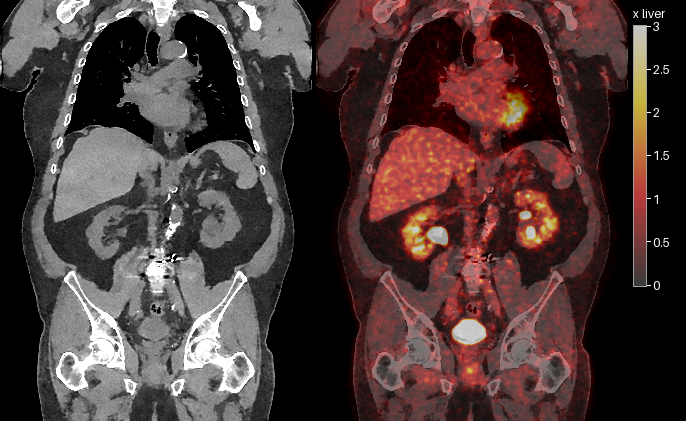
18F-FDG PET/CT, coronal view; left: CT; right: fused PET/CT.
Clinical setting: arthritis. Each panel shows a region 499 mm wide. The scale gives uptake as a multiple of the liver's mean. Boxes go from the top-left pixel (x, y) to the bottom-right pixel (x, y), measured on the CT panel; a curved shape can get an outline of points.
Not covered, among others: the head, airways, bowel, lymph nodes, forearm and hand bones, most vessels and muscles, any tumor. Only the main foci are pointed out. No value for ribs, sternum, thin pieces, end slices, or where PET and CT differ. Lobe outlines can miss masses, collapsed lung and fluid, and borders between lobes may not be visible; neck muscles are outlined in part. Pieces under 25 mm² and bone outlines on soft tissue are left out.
The plane lies in the middle of the trunk.
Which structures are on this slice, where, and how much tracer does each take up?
| Structure | Location | Uptake |
|---|---|---|
| left adrenal gland | (184, 177) to (190, 189) | - |
| right adrenal gland | (140, 181) to (144, 185) | - |
| urinary bladder | (140, 319) to (168, 338) | peak above 3 times the liver's mean, the top of the scale |
| left kidney | (198, 189) to (240, 246) | mean uptake 1.9 times the liver's |
| right kidney | (85, 205) to (123, 258) | mean uptake 1.9 times the liver's |
| liver | (52, 126) to (157, 220) | mean uptake on this slice 1.1 times the whole liver's mean |
| left lower lobe | (185, 122) to (254, 150) | mean uptake 0.1 times the liver's |
| right lower lobe | (65, 104) to (153, 141) | mean uptake 0.3 times the liver's |
| right middle lobe | (74, 92) to (131, 110) | mean uptake 0.3 times the liver's |
| left upper lobe | (175, 14) to (247, 128) | mean uptake 0.3 times the liver's |
| right upper lobe | (76, 16) to (145, 96) | mean uptake 0.2 times the liver's |
| spleen | (197, 141) to (256, 188) | mean uptake 0.5 times the liver's |
| stomach | (190, 156) to (199, 166) | - |
| myocardium | (196, 116) to (199, 121) | peak above 3 times the liver's mean, the top of the scale |
| left atrium | (143, 91) to (187, 124) | mean uptake 0.9 times the liver's |
| aorta | (166, 201) to (182, 234) and (161, 40) to (185, 56) and (169, 186) to (174, 189) | mean uptake 0.8 times the liver's |
| left iliac vein | (165, 280) to (184, 315) | mean uptake 1.0 times the liver's |
| right iliac vein | (129, 279) to (144, 316) | mean uptake 0.8 times the liver's |
| inferior vena cava | (138, 150) to (153, 196) and (147, 209) to (157, 245) | - |
| portal and splenic vein | (210, 171) to (219, 179) | - |
| pulmonary artery | (131, 60) to (189, 96) | mean uptake 0.8 times the liver's |
| left gluteus maximus | (225, 406) to (239, 420) | mean uptake 0.3 times the liver's |
| right gluteus maximus | (71, 404) to (83, 420) | mean uptake 0.3 times the liver's |
| left gluteus medius | (232, 286) to (255, 348) | mean uptake 0.4 times the liver's |
| right gluteus medius | (51, 289) to (74, 358) | mean uptake 0.4 times the liver's |
| left gluteus minimus | (220, 301) to (234, 349) | mean uptake 0.2 times the liver's |
| right gluteus minimus | (69, 294) to (88, 351) | mean uptake 0.2 times the liver's |
| left iliopsoas | (179, 254) to (232, 315) | mean uptake 0.4 times the liver's |
| right iliopsoas | (80, 250) to (140, 315) | mean uptake 0.3 times the liver's |
| left ilium and acetabulum | outline (238, 270) (242, 272) (246, 279) (221, 314) (217, 325) (219, 336) (216, 343) (202, 343) (196, 348) (193, 346) (192, 350) (196, 350) (199, 358) (204, 363) (195, 368) (185, 369) (183, 363) (184, 347) (194, 321) (224, 298) | mean uptake 0.3 times the liver's |
| left ischium | (171, 377) to (183, 395) | mean uptake 0.3 times the liver's |
| right ilium and acetabulum | outline (70, 270) (74, 272) (76, 280) (87, 298) (111, 315) (115, 321) (122, 346) (123, 369) (118, 365) (107, 365) (114, 351) (111, 346) (106, 343) (93, 343) (91, 340) (91, 321) (79, 297) (63, 279) | mean uptake 0.4 times the liver's |
| right ischium | (124, 377) to (135, 393) | mean uptake 0.4 times the liver's |
| left femur | (196, 340) to (254, 391) | mean uptake 0.1 times the liver's |
| right femur | (56, 339) to (113, 390) | mean uptake 0.1 times the liver's |
| left scapula | (238, 0) to (260, 29) | mean uptake 0.4 times the liver's |
| right scapula | (56, 0) to (88, 21) | mean uptake 0.5 times the liver's |
| vertebrae (parts of four levels) | (147, 0) to (174, 9) and (154, 9) to (169, 20) and (152, 257) to (170, 266) and (147, 265) to (163, 290) | mean uptake 0.7 times the liver's |
| right ribs | (115, 9) to (130, 18) and (149, 11) to (151, 14) and (94, 22) to (106, 31) and (84, 42) to (91, 50) and (77, 57) to (84, 66) and (74, 75) to (79, 83) and (68, 94) to (75, 104) and (63, 114) to (70, 124) and (56, 137) to (61, 148) and (51, 164) to (55, 173) | - |
| left ribs | (194, 10) to (207, 16) and (172, 11) to (175, 14) and (218, 25) to (226, 33) and (228, 45) to (234, 53) and (232, 60) to (239, 69) and (236, 76) to (243, 85) and (241, 95) to (246, 105) and (244, 117) to (251, 128) and (253, 140) to (258, 151) and (260, 166) to (264, 174) | - |
On PET there is increased uptake at (203, 211) to (214, 219), (210, 226) to (224, 241) and (229, 217) to (239, 229), in or next to the left kidney (brightest of these: peak above 3 times the liver's mean, the top of the scale). On PET there is increased uptake at (88, 225) to (104, 234), (96, 244) to (107, 253) and (110, 226) to (131, 244), in or next to the right kidney (highest among them: peak above 3 times the liver's mean, the top of the scale).